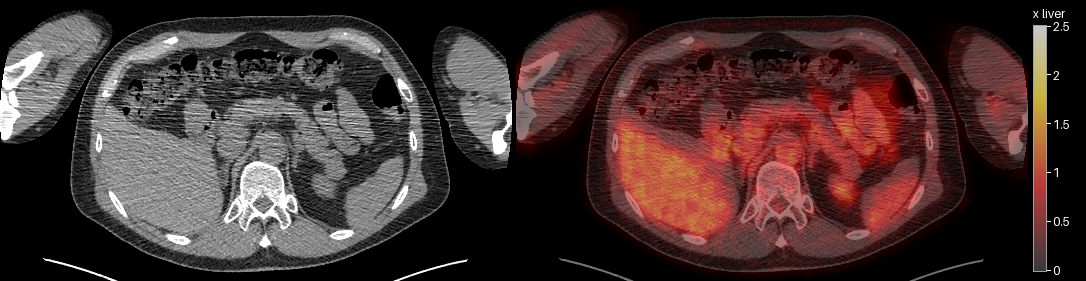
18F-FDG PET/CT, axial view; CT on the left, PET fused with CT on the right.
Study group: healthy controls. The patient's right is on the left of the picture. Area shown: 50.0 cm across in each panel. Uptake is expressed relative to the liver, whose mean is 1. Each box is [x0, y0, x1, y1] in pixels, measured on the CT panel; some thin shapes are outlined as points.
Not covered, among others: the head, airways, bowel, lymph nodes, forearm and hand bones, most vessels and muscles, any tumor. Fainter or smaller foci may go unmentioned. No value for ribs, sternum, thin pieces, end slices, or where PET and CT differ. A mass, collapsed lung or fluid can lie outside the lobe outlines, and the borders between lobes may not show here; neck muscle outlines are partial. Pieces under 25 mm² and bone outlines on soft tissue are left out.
The slice passes through the abdomen.
On this slice:
- Left adrenal gland: [293, 150, 300, 169]
- Right adrenal gland: [219, 160, 232, 185]
- Left kidney: [313, 176, 332, 196]
- Liver: [101, 105, 223, 233] and [233, 130, 249, 138]; mean uptake on this slice 1.0 times the whole liver's mean
- Pancreas: outline 278,97 303,110 329,147 341,154 346,170 341,178 328,175 317,161 310,158 302,147 295,120 286,113 233,115 233,105 241,100; mean uptake 0.7 times the liver's
- Spleen: [344, 154, 403, 227]; mean uptake 0.7 times the liver's
- Aorta: [259, 133, 286, 164]; mean uptake 0.9 times the liver's
- Inferior vena cava: [216, 134, 244, 159]; mean uptake 0.9 times the liver's
- Portal and splenic vein: [216, 120, 240, 135] and [293, 134, 303, 152]
- Left deep back muscles: [271, 223, 331, 254]; mean uptake 0.3 times the liver's
- Right deep back muscles: [200, 225, 259, 254]; mean uptake 0.2 times the liver's
- Left humerus: [492, 107, 511, 154]; mean uptake 0.4 times the liver's
- Right humerus: [0, 91, 19, 138]; mean uptake 0.1 times the liver's
- Vertebrae (parts of two levels): [238, 161, 290, 230] and [260, 235, 270, 247]; mean uptake 0.6 times the liver's
- Right ribs: [97, 134, 100, 151] and [109, 192, 126, 216] and [224, 199, 241, 222] and [167, 235, 190, 244]
- Left ribs: [398, 80, 411, 100] and [411, 132, 416, 150] and [392, 186, 407, 208] and [285, 195, 296, 211] and [331, 231, 351, 239]